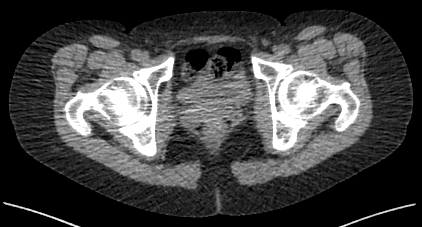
Transverse CT slice, soft-tissue window.
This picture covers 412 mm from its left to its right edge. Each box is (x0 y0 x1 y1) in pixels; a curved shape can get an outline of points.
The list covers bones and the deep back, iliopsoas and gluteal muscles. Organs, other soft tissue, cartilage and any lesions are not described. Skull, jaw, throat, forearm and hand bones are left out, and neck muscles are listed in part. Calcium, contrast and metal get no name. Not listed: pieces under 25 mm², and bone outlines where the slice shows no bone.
Pelvic level.
The left acetabulum, superior pubic ramus and ischium are at outline 252,57 291,66 288,76 277,81 274,91 276,104 281,103 292,114 304,118 305,124 296,132 293,145 285,150 277,150 272,145 274,129 269,92 263,80 255,76. Right hip bone around the acetabulum at outline 168,58 173,58 173,64 170,77 157,91 156,151 149,156 138,151 131,138 121,133 123,126 120,125 137,120 148,110 148,88 135,82 132,74 161,65. Left femur at (278 70 359 130). Right femur at (65 77 146 135). Left gluteus maximus: outline 351,129 359,131 347,147 334,151 305,170 250,185 242,184 238,179 235,169 242,163 287,157 326,135. The right gluteus maximus is at outline 63,128 81,137 96,138 145,165 193,168 196,182 191,187 177,187 154,184 120,173 71,147 63,139. Left iliopsoas: (295 43 327 74). Right iliopsoas at (103 51 127 70).